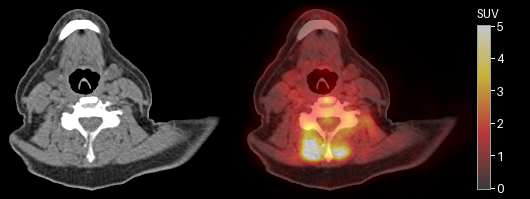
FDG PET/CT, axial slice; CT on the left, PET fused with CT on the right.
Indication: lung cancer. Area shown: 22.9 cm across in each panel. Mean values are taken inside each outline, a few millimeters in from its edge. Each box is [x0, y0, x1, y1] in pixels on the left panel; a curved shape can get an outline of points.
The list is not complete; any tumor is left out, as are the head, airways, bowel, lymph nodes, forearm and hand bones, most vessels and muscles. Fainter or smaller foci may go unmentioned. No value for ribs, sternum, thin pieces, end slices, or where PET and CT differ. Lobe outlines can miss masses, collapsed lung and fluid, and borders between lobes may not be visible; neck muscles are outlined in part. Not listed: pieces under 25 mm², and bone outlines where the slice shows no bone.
Level of the middle cervical spine.
| Structure | Location |
|---|---|
| left deep back muscles (part) | [99, 140, 113, 156] |
| right deep back muscles (part) | [65, 146, 75, 154] |
| cervical vertebrae (parts of three levels) | [80, 97, 96, 103] and [62, 101, 121, 137] and [88, 147, 93, 160] |
There is a focus of increased uptake at the level of the middle of the neck, near the midline, next to the spine (peak above SUV 5, the top of the scale), at [62, 126, 113, 160].